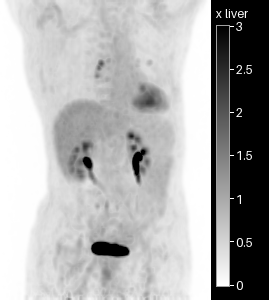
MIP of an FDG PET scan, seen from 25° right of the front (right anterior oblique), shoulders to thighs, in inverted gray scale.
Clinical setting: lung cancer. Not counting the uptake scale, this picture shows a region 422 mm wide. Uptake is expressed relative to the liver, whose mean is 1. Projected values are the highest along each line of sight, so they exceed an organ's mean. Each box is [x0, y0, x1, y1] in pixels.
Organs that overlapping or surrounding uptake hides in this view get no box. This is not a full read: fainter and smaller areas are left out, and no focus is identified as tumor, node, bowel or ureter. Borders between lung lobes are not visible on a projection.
Organs that stand out:
Heart: [103, 69, 169, 118]; peak uptake 2.3 times the liver's mean
Liver: [52, 95, 138, 178]; projected value about 1.1 x the liver's mean
Left kidney: [122, 127, 153, 178]; peak above 3 times the liver's mean, the top of the scale
Right kidney: [62, 139, 96, 183]; peak above 3 times the liver's mean, the top of the scale
Urinary bladder: [89, 239, 131, 258]; peak above 3 times the liver's mean, the top of the scale
There is a focus of increased uptake in the chest, right of the midline (peak uptake 2.0 times the liver's mean), at [97, 60, 105, 68].